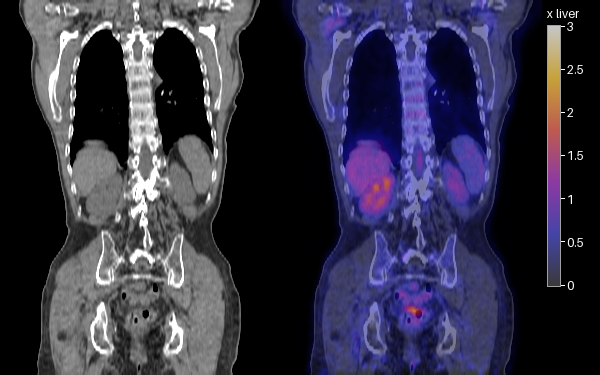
18F-FDG PET/CT, coronal slice; CT on the left, PET fused with CT on the right.
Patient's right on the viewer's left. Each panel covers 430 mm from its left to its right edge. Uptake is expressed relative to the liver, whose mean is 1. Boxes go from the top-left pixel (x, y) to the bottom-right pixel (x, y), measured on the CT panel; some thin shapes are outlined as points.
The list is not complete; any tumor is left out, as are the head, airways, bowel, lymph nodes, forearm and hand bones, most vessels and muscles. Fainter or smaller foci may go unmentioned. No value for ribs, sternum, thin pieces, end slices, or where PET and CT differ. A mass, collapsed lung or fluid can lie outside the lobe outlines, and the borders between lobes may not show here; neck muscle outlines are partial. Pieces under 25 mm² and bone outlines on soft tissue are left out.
The plane lies in the back part of the trunk.
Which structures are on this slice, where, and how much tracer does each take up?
| Structure | Location | Uptake |
|---|---|---|
| left kidney | (171, 162) to (195, 202) | mean uptake 1.0 times the liver's |
| right kidney | (86, 175) to (121, 215) | mean uptake 1.4 times the liver's |
| liver | (73, 141) to (116, 196) | here 1.0 times the whole liver's mean |
| left lower lobe | (155, 75) to (212, 152) | mean uptake 0.3 times the liver's |
| right lower lobe | (70, 59) to (127, 168) | mean uptake 0.3 times the liver's |
| left upper lobe | (153, 28) to (202, 90) | mean uptake 0.2 times the liver's |
| right upper lobe | (77, 31) to (121, 80) | mean uptake 0.2 times the liver's |
| spleen | (179, 134) to (210, 193) | mean uptake 0.7 times the liver's |
| aorta | (157, 78) to (160, 80) | - |
| left deep back muscles | (150, 194) to (181, 246) and (141, 0) to (158, 30) | mean uptake 0.3 times the liver's |
| right deep back muscles | (114, 219) to (139, 246) and (115, 0) to (132, 30) | mean uptake 0.3 times the liver's |
| left gluteus maximus | (185, 256) to (223, 374) | mean uptake 0.3 times the liver's |
| right gluteus maximus | (50, 259) to (84, 374) | mean uptake 0.3 times the liver's |
| left gluteus medius | (183, 241) to (196, 277) | mean uptake 0.2 times the liver's |
| right gluteus medius | (79, 234) to (101, 286) | mean uptake 0.2 times the liver's |
| left ilium | (165, 234) to (183, 286) | mean uptake 0.5 times the liver's |
| left ischium | (163, 312) to (182, 355) | mean uptake 0.2 times the liver's |
| right ilium | (96, 231) to (116, 283) | mean uptake 0.5 times the liver's |
| right hip bone | (90, 303) to (113, 355) | mean uptake 0.3 times the liver's |
| sacrum | (111, 256) to (169, 283) and (130, 250) to (154, 261) | mean uptake 0.4 times the liver's |
| left clavicle | (198, 0) to (212, 5) | - |
| right clavicle | (64, 6) to (77, 15) | - |
| left scapula | outline (207, 25) (214, 25) (214, 43) (216, 47) (216, 52) (217, 53) (217, 61) (218, 62) (218, 65) (220, 66) (220, 74) (221, 75) (221, 90) (220, 91) (220, 102) (219, 103) (219, 108) (215, 108) (215, 103) (216, 102) (216, 100) (218, 99) (218, 97) (220, 93) (220, 87) (221, 86) (221, 81) (220, 80) (220, 72) (218, 68) (218, 62) (216, 61) (216, 56) (215, 55) (215, 47) (213, 46) (212, 41) (210, 40) (210, 37) (209, 36) (207, 36) (207, 34) (206, 33) (199, 33) (199, 28) (206, 28) (207, 27) and (215, 0) to (232, 11) | mean uptake 0.3 times the liver's |
| right scapula | outline (63, 28) (65, 31) (69, 31) (70, 34) (73, 31) (78, 31) (78, 33) (77, 36) (72, 37) (69, 43) (65, 44) (60, 56) (58, 77) (55, 84) (55, 99) (61, 109) (61, 118) (56, 121) (51, 108) (49, 81) (51, 72) (56, 68) (56, 62) (59, 58) (60, 34) and (46, 6) to (59, 15) | mean uptake 0.3 times the liver's |
| vertebrae (parts of 17 levels) | (133, 3) to (138, 8) and (134, 12) to (138, 21) and (132, 25) to (142, 33) and (121, 31) to (134, 43) and (140, 31) to (154, 43) and (128, 44) to (135, 61) and (141, 44) to (147, 61) and (128, 62) to (149, 77) and (128, 78) to (150, 90) and (130, 91) to (151, 105) and (131, 106) to (153, 121) and (131, 122) to (154, 136) and (132, 137) to (142, 152) and (147, 137) to (155, 152) and (133, 156) to (138, 168) and (152, 156) to (158, 168) and (128, 172) to (168, 199) and (124, 187) to (135, 199) and (154, 191) to (159, 196) and (133, 197) to (146, 215) and (128, 209) to (132, 215) and (115, 212) to (120, 221) and (139, 212) to (146, 227) and (144, 225) to (151, 243) and (144, 244) to (149, 249) | mean uptake 0.7 times the liver's |
| right ribs | outline (103, 22) (108, 22) (111, 27) (101, 27) (100, 30) (95, 30) (94, 33) (92, 33) (91, 36) (88, 37) (86, 43) (81, 46) (86, 34) (88, 34) (89, 31) (93, 31) (94, 28) (98, 27) (98, 25) (102, 25) and (114, 34) to (119, 40) and (122, 47) to (128, 52) and (73, 59) to (78, 68) and (124, 59) to (127, 68) and (71, 75) to (74, 86) and (70, 91) to (75, 102) and (70, 106) to (74, 118) and (69, 125) to (72, 136) and (65, 147) to (69, 155) and (128, 159) to (132, 168) and (67, 166) to (71, 174) and (72, 184) to (75, 193) and (78, 206) to (80, 215) | - |
| left ribs | outline (165, 19) (166, 22) (175, 22) (176, 25) (182, 25) (183, 28) (186, 28) (189, 34) (192, 34) (193, 40) (191, 40) (191, 37) (187, 36) (186, 33) (183, 33) (182, 30) (179, 30) (178, 27) (164, 27) (163, 22) and (155, 31) to (161, 36) and (148, 44) to (152, 52) and (196, 47) to (201, 58) and (148, 59) to (151, 65) and (201, 66) to (206, 74) and (203, 81) to (208, 90) and (204, 97) to (209, 105) and (207, 112) to (211, 124) and (154, 119) to (157, 127) and (211, 131) to (215, 140) and (157, 137) to (160, 143) and (214, 147) to (217, 158) and (160, 159) to (165, 165) and (213, 172) to (215, 180) and (207, 194) to (209, 199) | - |
Further areas of uptake in the abdomen or pelvis: (139, 309) to (143, 311); peak uptake 2.1 times the liver's mean.